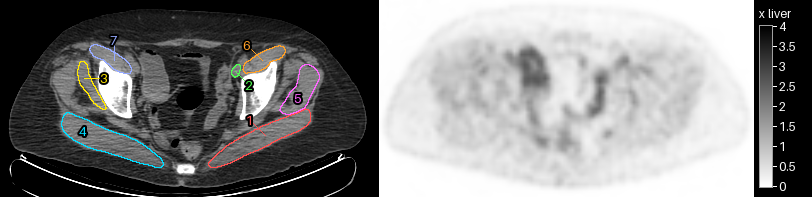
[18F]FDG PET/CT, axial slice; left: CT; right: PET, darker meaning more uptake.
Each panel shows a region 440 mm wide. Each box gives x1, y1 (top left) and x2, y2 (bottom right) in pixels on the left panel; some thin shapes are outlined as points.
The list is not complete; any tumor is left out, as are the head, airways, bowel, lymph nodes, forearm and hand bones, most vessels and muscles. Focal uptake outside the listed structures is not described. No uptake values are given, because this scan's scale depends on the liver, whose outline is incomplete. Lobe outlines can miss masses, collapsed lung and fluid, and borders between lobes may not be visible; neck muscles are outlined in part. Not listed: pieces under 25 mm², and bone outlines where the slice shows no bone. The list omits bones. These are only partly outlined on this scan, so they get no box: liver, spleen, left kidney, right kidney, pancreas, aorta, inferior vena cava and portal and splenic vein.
Pelvis.
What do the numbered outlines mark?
1: left gluteus maximus
2: left external iliac or femoral vein
3: right gluteus minimus
4: right gluteus maximus
5: left gluteus medius
6: left iliopsoas
7: right iliopsoas
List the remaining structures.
Left external iliac or femoral artery: x1=239 y1=56 x2=247 y2=64
Right external iliac or femoral artery: x1=125 y1=54 x2=133 y2=62
Right external iliac or femoral vein: x1=131 y1=61 x2=138 y2=73
Right gluteus medius: x1=53 y1=65 x2=84 y2=112
Left gluteus minimus: outline 287,61 295,64 292,79 279,102 270,107 269,104